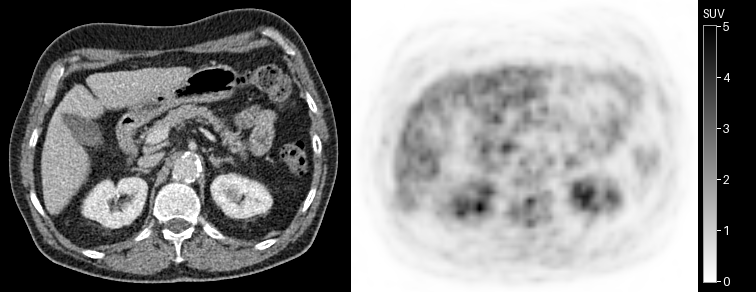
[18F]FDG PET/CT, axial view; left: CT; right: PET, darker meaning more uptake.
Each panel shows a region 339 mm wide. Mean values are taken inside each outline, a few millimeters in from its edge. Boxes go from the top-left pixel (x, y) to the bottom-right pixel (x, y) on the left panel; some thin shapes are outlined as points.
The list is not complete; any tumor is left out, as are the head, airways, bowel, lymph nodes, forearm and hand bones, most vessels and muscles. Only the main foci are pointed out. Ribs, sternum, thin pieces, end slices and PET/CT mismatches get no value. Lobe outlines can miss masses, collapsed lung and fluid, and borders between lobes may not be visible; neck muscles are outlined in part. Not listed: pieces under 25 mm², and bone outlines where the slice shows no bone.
Abdomen.
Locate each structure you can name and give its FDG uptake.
[{"structure": "left adrenal gland", "location": "(209, 154) to (233, 165)"}, {"structure": "right adrenal gland", "location": "(132, 168) to (148, 173)"}, {"structure": "gallbladder", "location": "(63, 114) to (102, 145)", "uptake": "SUVmean about 1.4"}, {"structure": "left kidney", "location": "(211, 172) to (271, 218)", "uptake": "SUVmean about 2.5"}, {"structure": "right kidney", "location": "(81, 177) to (147, 228)", "uptake": "SUVmean about 2.3"}, {"structure": "liver", "location": "outline (177, 66) (185, 66) (191, 71) (173, 87) (148, 94) (124, 107) (105, 108) (96, 117) (62, 114) (62, 121) (71, 136) (87, 154) (88, 171) (67, 204) (57, 213) (49, 213) (41, 187) (41, 151) (49, 122) (63, 97) (75, 85) (84, 86) (91, 94) (86, 78) (98, 72)", "uptake": "SUVmean about 2.2"}, {"structure": "pancreas", "location": "outline (182, 105) (205, 106) (225, 128) (237, 132) (244, 146) (244, 156) (239, 151) (231, 151) (213, 124) (206, 124) (196, 117) (185, 117) (181, 124) (157, 127) (148, 133) (157, 120)", "uptake": "SUVmean about 2.0"}, {"structure": "stomach", "location": "(123, 65) to (236, 122)", "uptake": "SUVmean about 1.4"}, {"structure": "aorta", "location": "(172, 154) to (201, 181)", "uptake": "SUVmean about 1.5"}, {"structure": "inferior vena cava", "location": "(138, 154) to (162, 167)"}, {"structure": "portal and splenic vein", "location": "(146, 128) to (168, 144) and (198, 126) to (214, 141)", "uptake": "SUVmean about 1.8"}, {"structure": "left deep back muscles", "location": "(185, 239) to (251, 268)", "uptake": "SUVmean about 0.9"}, {"structure": "right deep back muscles", "location": "(111, 240) to (171, 270)", "uptake": "SUVmean about 0.8"}, {"structure": "vertebra", "location": "(154, 183) to (199, 222) and outline (191, 228) (193, 230) (190, 236) (183, 239) (179, 246) (179, 256) (182, 259) (179, 262) (175, 261) (177, 251) (174, 242) (171, 239) (166, 239) (163, 231) (181, 234)", "uptake": "SUVmean about 2.0"}, {"structure": "right ribs", "location": "(31, 129) to (37, 144) and (31, 191) to (42, 213) and (135, 229) to (150, 239) and (83, 251) to (101, 258)"}, {"structure": "left ribs", "location": "(306, 92) to (316, 110) and (312, 135) to (321, 151) and (305, 189) to (314, 208) and (201, 220) to (224, 238) and (256, 239) to (274, 248)"}]
On PET there is increased uptake at (228, 192) to (239, 203), in or next to the left kidney (peak SUV 4.4 in this picture). On PET there is increased uptake at (125, 203) to (131, 211), in or next to the right kidney (peak over SUV 5, where the scale ends).